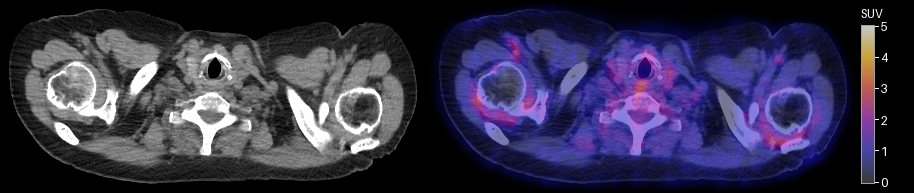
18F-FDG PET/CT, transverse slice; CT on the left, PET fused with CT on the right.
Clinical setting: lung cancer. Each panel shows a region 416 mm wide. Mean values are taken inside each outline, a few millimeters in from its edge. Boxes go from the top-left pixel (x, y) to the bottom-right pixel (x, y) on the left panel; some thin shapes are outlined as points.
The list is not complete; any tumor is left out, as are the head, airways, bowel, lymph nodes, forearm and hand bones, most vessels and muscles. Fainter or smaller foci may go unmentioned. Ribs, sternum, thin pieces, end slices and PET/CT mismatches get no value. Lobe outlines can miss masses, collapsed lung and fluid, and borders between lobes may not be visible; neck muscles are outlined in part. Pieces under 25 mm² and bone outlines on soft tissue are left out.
Level of the thoracic inlet.
| Structure | Location | Uptake |
|---|---|---|
| right thyroid lobe | (188, 58) to (198, 84) | - |
| left deep back muscles | (214, 129) to (244, 154) | SUVmean 1.2 |
| right deep back muscles | (171, 124) to (199, 151) | SUVmean 1.2 |
| left clavicle | outline (290, 91) (311, 110) (318, 124) (333, 135) (333, 140) (323, 149) (314, 145) (300, 127) | SUVmean 0.8 |
| right clavicle | (129, 63) to (155, 96) | SUVmean 0.5 |
| left humerus | (335, 87) to (382, 135) | SUVmean 0.6 |
| right humerus | (47, 62) to (96, 111) | SUVmean 0.5 |
| left scapula | (351, 134) to (377, 152) and (317, 104) to (328, 126) | - |
| right scapula | (77, 89) to (116, 123) and (54, 122) to (77, 144) | SUVmean 1.2 |
| vertebrae (parts of two levels) | outline (207, 93) (216, 93) (229, 106) (227, 112) (198, 109) (196, 113) (205, 123) (217, 123) (227, 115) (236, 118) (213, 134) (210, 151) (203, 154) (201, 128) (182, 114) (184, 109) (193, 108) (193, 100) and (175, 101) to (187, 106) and (170, 113) to (180, 123) and (242, 120) to (249, 129) | SUVmean 1.9 |